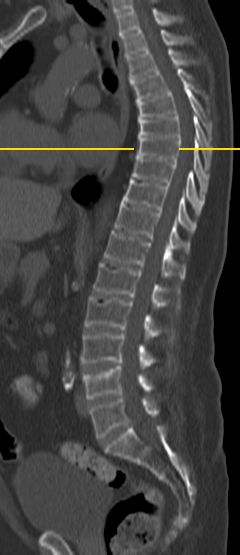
Sagittal CT along the spine; the yellow line, broken over the vertebra, marks the level of the next picture.
Level: T8.
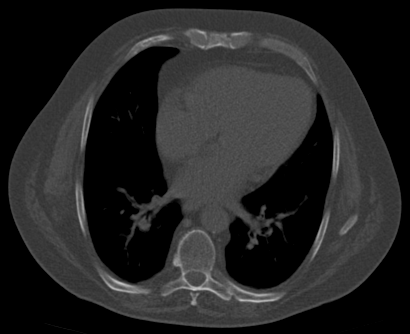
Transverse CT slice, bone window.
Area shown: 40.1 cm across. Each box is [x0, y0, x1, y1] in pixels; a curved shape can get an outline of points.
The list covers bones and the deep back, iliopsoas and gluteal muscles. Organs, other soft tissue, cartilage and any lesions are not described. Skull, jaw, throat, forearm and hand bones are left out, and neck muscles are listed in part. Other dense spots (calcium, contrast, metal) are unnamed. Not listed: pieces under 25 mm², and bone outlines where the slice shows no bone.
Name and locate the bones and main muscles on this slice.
The part of T7 is at [190, 292, 198, 304]. The T8 vertebra is at [161, 230, 231, 300]. Left 5th rib: [301, 59, 315, 83]. Left 6th rib at [332, 131, 338, 178]. Left 7th rib at [310, 211, 328, 261]. The left 8th rib is at outline 216,272 236,287 256,295 283,294 269,301 238,300 217,278. Right 6th rib at [81, 99, 92, 150]. The right 7th rib is at [76, 184, 84, 235]. Right 8th rib: outline 99,270 124,284 149,288 149,292 148,294 143,292 136,294 135,292 116,291 105,283. Sternum: [204, 33, 233, 48]. Left scapula at [341, 216, 356, 233]. Left deep back muscles: [201, 295, 238, 312]. Right deep back muscles at [147, 292, 188, 307].